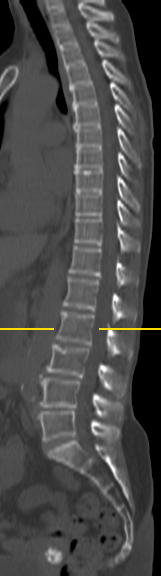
The yellow line on this side view shows where the following axial slice lies.
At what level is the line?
The line runs through the body of L2.
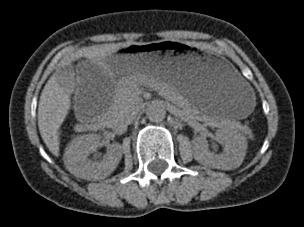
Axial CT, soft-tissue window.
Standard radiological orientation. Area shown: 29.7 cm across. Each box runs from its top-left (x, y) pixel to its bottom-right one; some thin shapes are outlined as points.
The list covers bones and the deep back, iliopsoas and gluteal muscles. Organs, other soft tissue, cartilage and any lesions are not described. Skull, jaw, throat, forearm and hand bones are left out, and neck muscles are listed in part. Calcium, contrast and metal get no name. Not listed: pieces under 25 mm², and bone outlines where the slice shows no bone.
The L2 vertebra is at outline (146, 126) (167, 129) (173, 143) (173, 161) (196, 174) (183, 173) (160, 179) (169, 163) (164, 157) (154, 157) (145, 168) (156, 175) (156, 179) (149, 178) (142, 185) (137, 179) (121, 182) (140, 167) (137, 138) (138, 132). Left 9th rib: (245, 71) to (251, 77). Left 10th rib at (263, 102) to (268, 111). Left 11th rib at (262, 140) to (268, 151). Right 10th rib: (32, 98) to (36, 113). Right 11th rib at (40, 146) to (50, 161). The left deep back muscles are at (166, 174) to (225, 202). Right deep back muscles: (92, 185) to (157, 205). Left psoas at (178, 135) to (191, 162). Right psoas at (125, 142) to (131, 167).